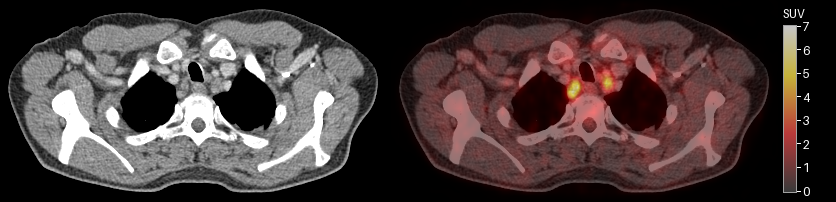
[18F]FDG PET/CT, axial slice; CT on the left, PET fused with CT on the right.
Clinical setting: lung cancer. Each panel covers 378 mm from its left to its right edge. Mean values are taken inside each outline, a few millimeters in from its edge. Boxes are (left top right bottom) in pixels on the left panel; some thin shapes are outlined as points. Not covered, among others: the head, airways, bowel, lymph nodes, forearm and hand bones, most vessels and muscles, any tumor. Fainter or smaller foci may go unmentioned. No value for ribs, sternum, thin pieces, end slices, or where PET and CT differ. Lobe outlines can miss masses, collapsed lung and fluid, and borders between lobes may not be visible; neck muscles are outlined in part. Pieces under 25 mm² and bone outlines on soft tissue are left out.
The slice passes through the thoracic inlet.
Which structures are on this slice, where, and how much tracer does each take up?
Structures:
Left upper lobe: (214 71 274 130); SUVmean about 0.5
Right upper lobe: (123 74 176 130); SUVmean about 0.5
Left thyroid lobe: (199 58 207 65)
Right thyroid lobe: (181 56 193 71)
Left deep back muscles: (201 139 231 164); SUVmean about 0.6
Right deep back muscles: (160 137 193 164); SUVmean about 0.7
Left clavicle: (210 39 235 59); SUVmean about 1.4
Right clavicle: (156 41 181 63); SUVmean about 1.4
Left scapula: outline 320,90 333,98 323,112 320,136 320,146 328,159 317,165 313,149 307,147 290,159 261,169 263,163 287,154 310,128 314,98; SUVmean about 1.0
Right scapula: outline 67,90 74,94 79,111 89,121 89,131 125,158 133,168 132,173 109,148 86,137 75,142 67,163 60,160 58,155 66,120 54,111 52,103 59,93; SUVmean about 1.0
Sternum: (204 33 216 42)
Vertebrae (parts of two levels): (162 98 230 144) and (182 99 189 106); SUVmean about 1.1
Right ribs: (129 62 148 87) and outline 177,106 181,111 180,119 168,123 161,134 142,144 127,141 127,137 139,136 166,124 174,115 and (107 108 119 125)
Left ribs: (246 57 263 81) and (275 106 285 122) and (215 108 228 125) and (238 132 266 147)
Focal uptake in the lower neck or upper chest, near the midline, next to the right upper lobe, at (175 79 190 99): peak SUV 6.2 in this picture. Focal uptake in the lower neck or upper chest, left of the midline, at (211 74 222 89): peak SUV 5.5 in this picture.